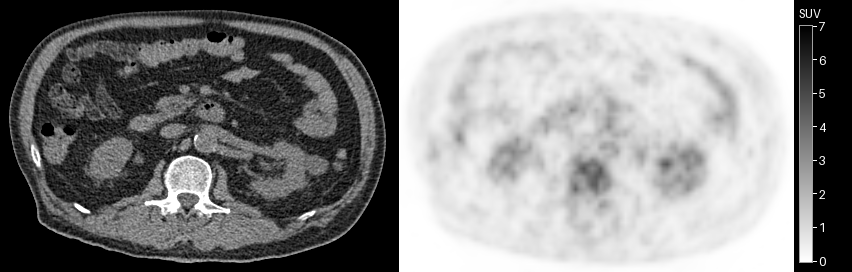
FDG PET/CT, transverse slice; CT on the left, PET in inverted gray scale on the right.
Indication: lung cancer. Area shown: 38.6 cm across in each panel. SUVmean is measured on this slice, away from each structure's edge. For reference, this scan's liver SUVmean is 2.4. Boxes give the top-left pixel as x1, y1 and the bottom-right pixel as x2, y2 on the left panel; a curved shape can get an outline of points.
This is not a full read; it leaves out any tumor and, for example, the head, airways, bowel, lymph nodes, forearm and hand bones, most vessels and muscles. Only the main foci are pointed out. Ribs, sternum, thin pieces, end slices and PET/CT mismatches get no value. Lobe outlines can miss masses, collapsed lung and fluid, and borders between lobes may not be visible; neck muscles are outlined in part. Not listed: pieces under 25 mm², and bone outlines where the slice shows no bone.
Abdomen.
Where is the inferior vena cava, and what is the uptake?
At x1=162 y1=123 x2=184 y2=136; SUVmean 1.4, below the liver.
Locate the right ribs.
At x1=31 y1=143 x2=39 y2=166 and x1=74 y1=204 x2=88 y2=212.
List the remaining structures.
Vertebra: x1=145 y1=156 x2=228 y2=216; SUVmean 2.6 outside the foci
Left deep back muscles: x1=192 y1=211 x2=273 y2=247; SUVmean 0.9
Pancreas: x1=155 y1=94 x2=193 y2=118; SUVmean 2.0, below the liver
Aorta: x1=194 y1=127 x2=217 y2=152; SUVmean 1.9, below the liver
Left rib: x1=300 y1=210 x2=314 y2=218
Right deep back muscles: x1=92 y1=208 x2=181 y2=246; SUVmean 0.8
Right kidney: x1=89 y1=137 x2=131 y2=178; SUVmean 2.5, similar to the liver
Left kidney: x1=252 y1=140 x2=307 y2=198; SUVmean 2.5, similar to the liver
Left psoas: x1=215 y1=168 x2=228 y2=198
Right psoas: x1=148 y1=167 x2=162 y2=193
There is a focus of increased uptake in the spine (peak SUV 4.7 in this picture), at x1=180 y1=165 x2=188 y2=173. Focal uptake in the spine, at x1=192 y1=167 x2=203 y2=188: peak SUV 4.6 in this picture.